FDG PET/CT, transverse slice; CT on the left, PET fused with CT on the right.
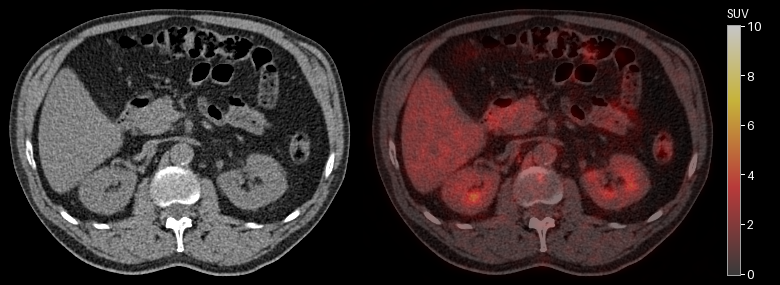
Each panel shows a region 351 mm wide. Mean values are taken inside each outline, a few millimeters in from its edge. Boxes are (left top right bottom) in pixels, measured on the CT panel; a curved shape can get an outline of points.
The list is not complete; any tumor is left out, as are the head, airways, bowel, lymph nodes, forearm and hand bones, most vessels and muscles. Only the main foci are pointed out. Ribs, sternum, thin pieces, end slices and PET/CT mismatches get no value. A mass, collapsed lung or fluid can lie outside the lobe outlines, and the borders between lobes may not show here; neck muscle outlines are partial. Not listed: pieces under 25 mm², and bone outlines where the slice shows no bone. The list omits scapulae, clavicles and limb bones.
Abdominal level.
On this slice:
Left kidney: (216 152 290 210); SUVmean 2.2, similar to the liver
Right kidney: (79 165 136 214); SUVmean 2.4, above the liver
Liver: (37 69 124 193); SUVmean 2.0
Pancreas: (141 94 174 135); SUVmean 1.8, similar to the liver
Aorta: (170 144 190 164); SUVmean 1.5, below the liver
Inferior vena cava: (141 140 157 151)
Portal and splenic vein: (170 115 178 118)
Left deep back muscles: (187 223 265 264); SUVmean 0.6
Right deep back muscles: (91 227 174 260); SUVmean 0.5
Left psoas: (204 181 219 210)
Right psoas: (133 181 149 218); SUVmean 0.8
Vertebrae (parts of two levels): (160 167 182 175) and (178 192 199 203) and (160 201 174 205) and (166 218 191 251)
Right ribs: (27 142 35 168) and (61 212 77 223) and (95 224 109 228)
Left ribs: (326 155 333 177) and (284 212 297 222) and (246 223 262 228)
On PET there is increased uptake at (106 194 114 200), in or next to the right kidney (peak SUV 4.7 in this picture).